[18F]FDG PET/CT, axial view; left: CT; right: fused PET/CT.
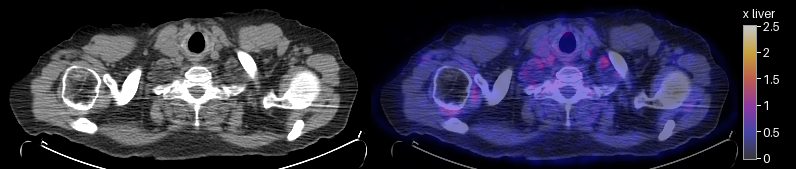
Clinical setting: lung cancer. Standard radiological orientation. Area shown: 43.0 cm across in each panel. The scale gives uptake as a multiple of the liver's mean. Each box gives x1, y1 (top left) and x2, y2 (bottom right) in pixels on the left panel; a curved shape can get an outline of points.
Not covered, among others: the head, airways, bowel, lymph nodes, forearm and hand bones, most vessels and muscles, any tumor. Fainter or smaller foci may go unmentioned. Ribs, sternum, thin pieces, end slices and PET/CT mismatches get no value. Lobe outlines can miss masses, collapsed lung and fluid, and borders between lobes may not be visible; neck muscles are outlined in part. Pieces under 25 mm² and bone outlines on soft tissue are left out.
The slice passes through the thoracic inlet.
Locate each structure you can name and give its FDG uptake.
Left thyroid lobe: x1=210 y1=38 x2=215 y2=49. The left deep back muscles are at x1=201 y1=101 x2=225 y2=127, mean uptake 0.5 times the liver's. Right deep back muscles, x1=164 y1=101 x2=190 y2=123, mean uptake 0.5 times the liver's. The left clavicle is at x1=239 y1=53 x2=256 y2=79. Right clavicle, x1=114 y1=72 x2=138 y2=106, mean uptake 0.3 times the liver's. The left humerus is at x1=288 y1=70 x2=320 y2=107, mean uptake 0.2 times the liver's. Right humerus x1=62 y1=66 x2=100 y2=110: mean uptake 0.2 times the liver's. The left scapula is at x1=263 y1=91 x2=302 y2=109 and x1=288 y1=120 x2=304 y2=138, mean uptake 0.3 times the liver's. Right scapula, x1=71 y1=116 x2=95 y2=131 and x1=99 y1=75 x2=118 y2=100, mean uptake 0.4 times the liver's. Vertebrae (parts of two levels) x1=185 y1=66 x2=210 y2=82 and outline 184,81 193,84 187,88 187,92 194,99 201,98 205,93 202,84 225,90 228,98 213,97 201,103 196,125 193,102 179,97 163,97 166,88 171,85 180,86: mean uptake 0.6 times the liver's. Right rib at x1=153 y1=85 x2=169 y2=93. Left rib at x1=221 y1=85 x2=244 y2=94.